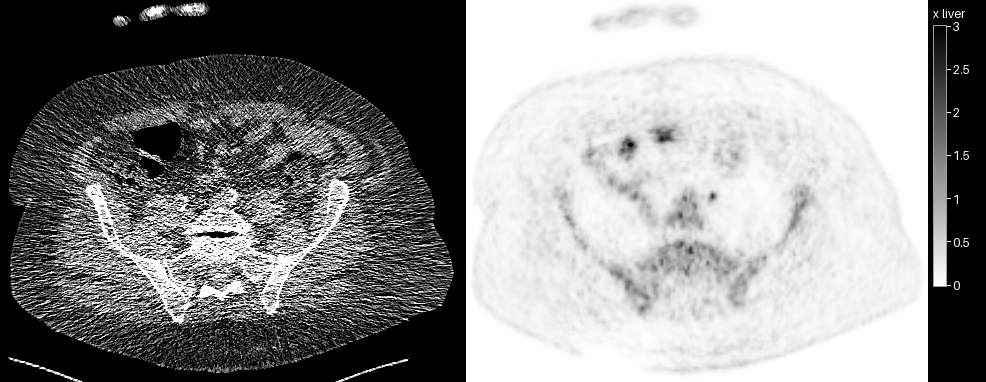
FDG PET/CT, axial view; CT on the left, PET in inverted gray scale on the right.
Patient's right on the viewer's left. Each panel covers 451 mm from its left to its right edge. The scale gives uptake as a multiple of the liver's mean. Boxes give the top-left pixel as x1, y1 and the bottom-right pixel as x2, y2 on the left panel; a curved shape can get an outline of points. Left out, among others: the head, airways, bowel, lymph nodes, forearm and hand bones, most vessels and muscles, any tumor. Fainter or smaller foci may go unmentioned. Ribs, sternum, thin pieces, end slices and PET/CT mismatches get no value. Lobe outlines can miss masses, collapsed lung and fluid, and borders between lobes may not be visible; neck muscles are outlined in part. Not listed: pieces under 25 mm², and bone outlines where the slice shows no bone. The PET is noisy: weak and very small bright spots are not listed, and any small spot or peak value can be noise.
Pelvis.
Anatomy and uptake:
Left iliac artery: x1=225 y1=189 x2=238 y2=202
Right iliac artery: x1=173 y1=195 x2=186 y2=209
Left iliac vein: x1=210 y1=193 x2=231 y2=206
Right iliac vein: x1=179 y1=209 x2=192 y2=228
Left deep back muscles: x1=229 y1=292 x2=258 y2=319; mean uptake 0.4 times the liver's
Right deep back muscles: x1=192 y1=298 x2=217 y2=322; mean uptake 0.3 times the liver's
Left gluteus maximus: x1=296 y1=280 x2=348 y2=308; mean uptake 0.2 times the liver's
Right gluteus maximus: x1=59 y1=280 x2=160 y2=322; mean uptake 0.2 times the liver's
Left gluteus medius: x1=286 y1=203 x2=365 y2=294; mean uptake 0.3 times the liver's
Right gluteus medius: outline 67,209 80,215 84,229 99,249 144,278 154,287 155,296 138,299 117,283 65,266 57,254 56,240 59,221; mean uptake 0.3 times the liver's
Right gluteus minimus: outline 84,203 89,204 104,239 113,251 94,240 82,211; mean uptake 0.2 times the liver's
Left iliacus: x1=273 y1=187 x2=328 y2=251; mean uptake 0.2 times the liver's
Left psoas: x1=250 y1=190 x2=285 y2=223; mean uptake 0.1 times the liver's
Right iliopsoas: x1=107 y1=195 x2=175 y2=256; mean uptake 0.2 times the liver's
Left ilium: outline 332,178 344,182 349,192 340,222 288,273 278,293 278,305 269,314 260,300 261,292 277,258 291,255 308,244 326,224 327,190; mean uptake 0.9 times the liver's
Right ilium: outline 92,184 101,187 110,218 122,241 147,258 156,258 168,277 181,289 189,304 182,321 174,321 151,281 105,237 86,192; mean uptake 0.9 times the liver's
Sacrum: x1=162 y1=236 x2=276 y2=295 and x1=199 y1=280 x2=242 y2=299; mean uptake 1.0 times the liver's
Vertebra: x1=192 y1=209 x2=247 y2=233; mean uptake 1.1 times the liver's
Further areas of uptake in the abdomen or pelvis: x1=161 y1=140 x2=167 y2=148; peak above 3 times the liver's mean, the top of the scale.